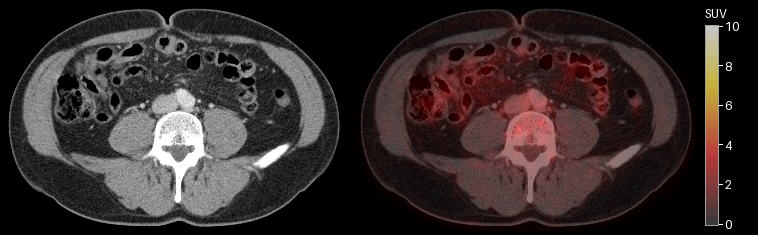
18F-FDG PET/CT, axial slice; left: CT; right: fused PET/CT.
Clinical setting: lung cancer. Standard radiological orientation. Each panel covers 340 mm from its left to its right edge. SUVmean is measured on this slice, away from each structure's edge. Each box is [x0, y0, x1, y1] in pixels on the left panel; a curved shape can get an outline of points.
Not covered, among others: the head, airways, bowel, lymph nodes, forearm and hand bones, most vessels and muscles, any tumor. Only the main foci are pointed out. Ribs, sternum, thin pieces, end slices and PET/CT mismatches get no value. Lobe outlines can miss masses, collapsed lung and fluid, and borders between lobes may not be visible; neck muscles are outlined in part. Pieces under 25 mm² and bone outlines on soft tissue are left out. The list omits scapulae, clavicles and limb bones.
Lower abdomen, at the iliac crests.
On this slice:
Left iliac artery: [186, 95, 194, 107]
Right iliac artery: [174, 89, 187, 102]
Inferior vena cava: [152, 95, 176, 113]; SUVmean 2.0
Left deep back muscles: [184, 163, 247, 213]; SUVmean 0.8
Right deep back muscles: [109, 165, 173, 211]; SUVmean 0.7
Left psoas: [204, 109, 243, 153]; SUVmean 0.9
Right psoas: [111, 112, 153, 151]; SUVmean 0.8
Left hip bone: outline 286,143 288,145 287,150 272,160 270,164 265,167 252,165 258,158
Vertebra: [148, 112, 203, 202]; SUVmean 2.3